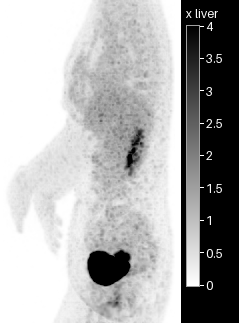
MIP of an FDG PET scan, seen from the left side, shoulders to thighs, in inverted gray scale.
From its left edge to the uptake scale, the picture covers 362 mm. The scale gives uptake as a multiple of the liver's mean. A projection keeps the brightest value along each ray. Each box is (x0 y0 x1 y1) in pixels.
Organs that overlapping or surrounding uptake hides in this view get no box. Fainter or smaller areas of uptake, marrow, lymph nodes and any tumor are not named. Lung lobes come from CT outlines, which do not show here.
[{"structure": "liver", "location": "(78 82 152 176)", "uptake": "projected value about 1.4 x the liver's mean"}, {"structure": "urinary bladder", "location": "(86 251 132 288)", "uptake": "peak above 4 times the liver's mean, the top of the scale"}, {"structure": "kidney region", "location": "(114 118 149 181)", "uptake": "peak above 4 times the liver's mean, the top of the scale"}]
Further increased uptake at (106 294 119 307) (peak uptake 3.3 times the liver's mean) lies outside the named organs, though on this projection it may overlap them. There is also increased uptake at (87 249 110 259) and (117 249 131 260) on this projection (highest among them: peak above 4 times the liver's mean, the top of the scale).